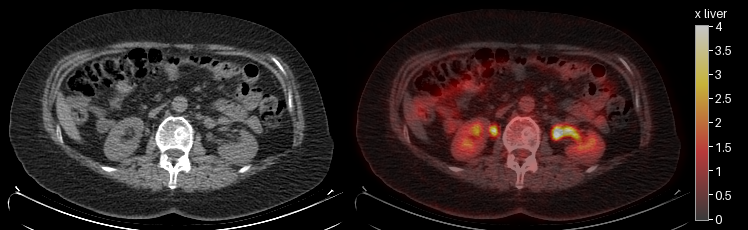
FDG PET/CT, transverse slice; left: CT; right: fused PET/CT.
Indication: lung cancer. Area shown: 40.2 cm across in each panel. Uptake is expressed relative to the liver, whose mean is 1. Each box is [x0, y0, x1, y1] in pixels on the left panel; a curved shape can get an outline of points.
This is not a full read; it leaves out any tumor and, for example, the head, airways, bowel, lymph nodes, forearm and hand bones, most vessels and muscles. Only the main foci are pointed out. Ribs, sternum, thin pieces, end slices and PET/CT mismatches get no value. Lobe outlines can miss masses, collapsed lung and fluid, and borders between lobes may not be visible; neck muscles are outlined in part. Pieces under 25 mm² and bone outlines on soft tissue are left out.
The slice passes through the abdomen.
Structures:
Left kidney: [219, 131, 257, 163]; mean uptake 1.3 times the liver's
Right kidney: [103, 116, 143, 160]; mean uptake 1.4 times the liver's
Liver: [56, 92, 81, 141]
Aorta: [171, 96, 187, 112]; mean uptake 0.8 times the liver's
Inferior vena cava: [148, 109, 162, 117] and [158, 104, 166, 107]
Left deep back muscles: [178, 164, 227, 191]; mean uptake 0.4 times the liver's
Right deep back muscles: [124, 165, 167, 188]; mean uptake 0.4 times the liver's
Left psoas: [194, 135, 203, 154]
Right psoas: [147, 136, 154, 153]
Vertebrae (parts of two levels): [156, 117, 192, 170] and [162, 160, 184, 188]; mean uptake 0.8 times the liver's
Right ribs: [58, 130, 61, 142] and [102, 166, 113, 171]
Left rib: [239, 166, 248, 172]
Increased uptake in or close to the right kidney lies at [125, 126, 133, 135] and [142, 126, 150, 135]; brightest of these: peak uptake 3.8 times the liver's mean.
There is increased uptake at [205, 126, 232, 139] (peak above 4 times the liver's mean, the top of the scale).